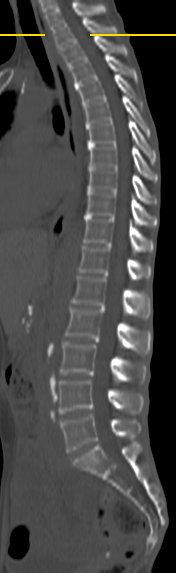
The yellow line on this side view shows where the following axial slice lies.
Level: T2.
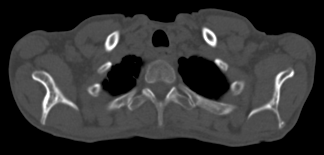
Transverse CT slice, bone window.
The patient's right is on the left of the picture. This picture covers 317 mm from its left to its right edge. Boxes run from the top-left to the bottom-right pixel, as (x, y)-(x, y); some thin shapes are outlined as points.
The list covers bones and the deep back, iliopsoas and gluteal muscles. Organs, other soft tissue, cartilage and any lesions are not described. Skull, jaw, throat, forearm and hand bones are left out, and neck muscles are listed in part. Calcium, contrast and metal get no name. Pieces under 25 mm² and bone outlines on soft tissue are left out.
The T2 vertebra is at (145, 60)-(174, 82) and (155, 101)-(164, 124). Part of T3: (166, 88)-(193, 108) and (128, 88)-(154, 110). Left rib 1 at (214, 58)-(227, 70). The left rib 2 is at (231, 81)-(244, 94). The left rib 3 is at outline (178, 85) (206, 100) (234, 107) (227, 113) (214, 113) (195, 104). Right rib 1 at (98, 61)-(111, 73). Right rib 2: (88, 83)-(101, 96). Right rib 3: (108, 91)-(135, 108). Left clavicle: (202, 27)-(216, 47). Right clavicle at (105, 30)-(119, 51). The left scapula is at outline (287, 68) (291, 68) (294, 73) (280, 88) (278, 112) (283, 125) (279, 127) (272, 111) (251, 112) (270, 98) (275, 76). Right scapula at outline (40, 70) (51, 75) (75, 106) (53, 106) (44, 123) (41, 122) (41, 103) (46, 91) (31, 76). Left paraspinal muscles at (166, 105)-(193, 125). Right paraspinal muscles at (128, 103)-(156, 124).